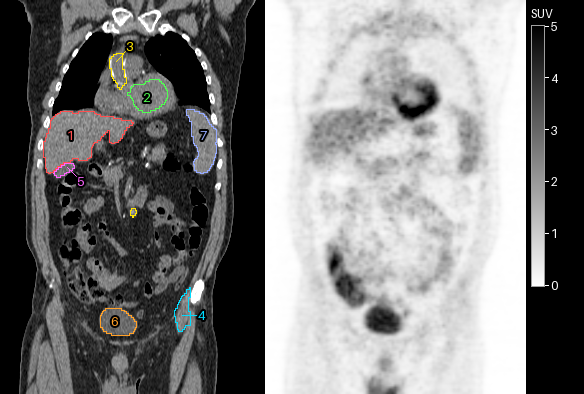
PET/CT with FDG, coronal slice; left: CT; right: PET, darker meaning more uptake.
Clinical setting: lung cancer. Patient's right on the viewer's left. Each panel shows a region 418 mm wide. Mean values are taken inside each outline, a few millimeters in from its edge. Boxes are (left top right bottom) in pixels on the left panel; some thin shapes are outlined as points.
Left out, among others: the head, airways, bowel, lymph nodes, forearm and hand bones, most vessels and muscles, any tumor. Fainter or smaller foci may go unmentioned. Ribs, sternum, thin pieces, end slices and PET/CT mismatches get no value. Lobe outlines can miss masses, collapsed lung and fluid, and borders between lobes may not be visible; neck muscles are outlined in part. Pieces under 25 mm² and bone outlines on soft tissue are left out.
The plane lies in the middle of the trunk.
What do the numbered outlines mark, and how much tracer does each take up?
1: liver, SUVmean about 2.0
2: left ventricle, SUVmean about 3.0
3: aorta, SUVmean about 1.4
4: left iliopsoas, SUVmean about 0.9
5: gallbladder, SUVmean about 0.8
6: urinary bladder, peak SUV 4.7 in this picture
7: spleen, SUVmean about 1.9
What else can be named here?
Left lower lobe: (198 105 209 112)
Right middle lobe: (52 73 98 113); SUVmean about 0.5
Left upper lobe: (145 32 208 104); SUVmean about 0.5
Right upper lobe: (64 34 110 76); SUVmean about 0.5
Pancreas: (103 165 120 187) and (146 144 168 162); SUVmean about 1.6
Stomach: (146 120 166 138); SUVmean about 2.2
Myocardium: outline 150,71 161,73 169,79 173,86 174,102 166,112 151,115 150,117 138,117 128,110 125,96 129,96 133,106 142,113 150,113 159,109 168,98 168,90 159,78 149,78 143,83 135,83 139,75; SUVmean about 3.0
Right atrium: (94 69 119 113); SUVmean about 1.6
Right ventricle: (118 94 127 113)
Portal and splenic vein: (95 141 102 149) and (117 171 122 177) and (147 154 150 157)
Main pulmonary artery: (127 56 141 74); SUVmean about 1.6
Left ilium: (191 278 203 303); SUVmean about 1.1
Right ilium: (48 278 53 288)
Left clavicle: (138 9 160 31); SUVmean about 1.4
Right clavicle: (112 8 130 25); SUVmean about 1.5
Right ribs: (101 23 110 33) and (85 32 89 38) and (72 49 77 57) and (62 66 67 72) and (56 83 60 91) and (48 98 53 106) and (43 118 49 127) and (38 139 42 149) and (37 159 41 166)
Left ribs: (160 24 173 33) and (182 34 188 40) and (195 49 200 55) and (201 62 206 68) and (205 77 210 83) and (209 94 213 102) and (211 114 216 123) and (218 139 221 145) and (218 159 220 166) and (215 182 220 188)
There is also increased uptake at (65 255 72 271), (71 276 82 290) and (83 281 87 294) (brightest of these: peak over SUV 5, where the scale ends), outside the named organs.